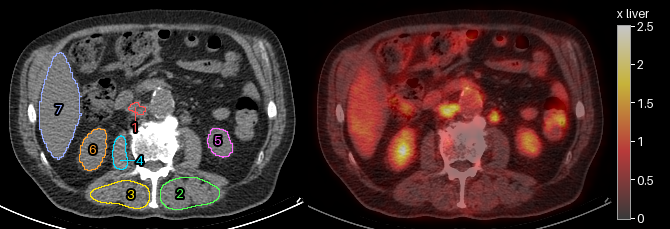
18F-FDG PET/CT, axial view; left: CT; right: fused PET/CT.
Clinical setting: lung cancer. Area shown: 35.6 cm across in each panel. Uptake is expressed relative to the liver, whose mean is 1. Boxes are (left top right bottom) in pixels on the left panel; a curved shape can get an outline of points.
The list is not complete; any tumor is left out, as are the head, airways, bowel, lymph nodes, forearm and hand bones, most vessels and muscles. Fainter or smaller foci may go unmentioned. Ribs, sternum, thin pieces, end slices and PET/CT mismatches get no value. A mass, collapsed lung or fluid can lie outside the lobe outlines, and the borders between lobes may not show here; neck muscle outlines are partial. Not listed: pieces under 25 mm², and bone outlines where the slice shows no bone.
Abdomen.
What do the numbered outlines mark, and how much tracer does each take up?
1: inferior vena cava
2: left deep back muscles, mean uptake 0.4 times the liver's
3: right deep back muscles, mean uptake 0.3 times the liver's
4: right psoas, mean uptake 0.4 times the liver's
5: left kidney, mean uptake 1.3 times the liver's
6: right kidney, mean uptake 1.4 times the liver's
7: liver, mean uptake on this slice 0.9 times the whole liver's mean
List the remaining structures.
Aorta: (149 88 174 115); mean uptake 0.8 times the liver's
Left psoas: (183 131 199 167); mean uptake 0.3 times the liver's
Vertebra: (131 123 176 207); mean uptake 0.4 times the liver's
Right rib: (28 113 33 121)
Left ribs: (268 105 275 116) and (258 152 262 162)
Increased uptake in or close to the right kidney lies at (91 145 97 155); peak over 2.5 x liver, where the scale ends.
Focal uptake in the inferior vena cava, at (136 109 142 112): peak uptake 2.1 times the liver's mean.